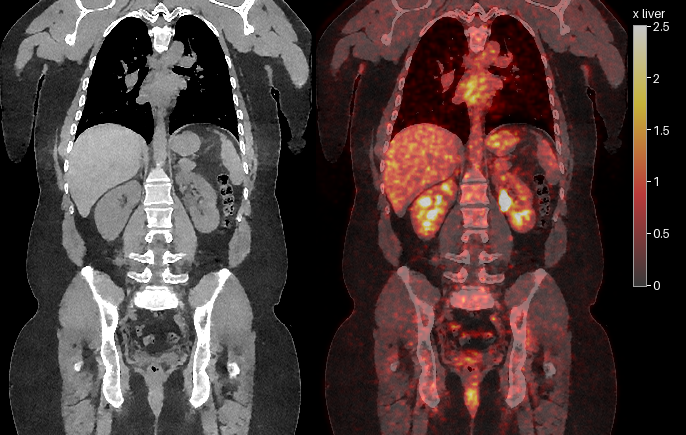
PET/CT with FDG, coronal slice; left: CT; right: fused PET/CT.
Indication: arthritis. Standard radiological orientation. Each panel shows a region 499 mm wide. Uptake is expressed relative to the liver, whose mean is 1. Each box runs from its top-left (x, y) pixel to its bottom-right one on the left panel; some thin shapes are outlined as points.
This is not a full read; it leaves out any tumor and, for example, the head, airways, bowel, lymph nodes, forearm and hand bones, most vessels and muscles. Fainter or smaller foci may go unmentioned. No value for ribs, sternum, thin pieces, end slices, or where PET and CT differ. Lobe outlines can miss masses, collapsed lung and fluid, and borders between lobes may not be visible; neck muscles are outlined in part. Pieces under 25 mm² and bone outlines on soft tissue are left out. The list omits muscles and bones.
The plane lies in the middle of the trunk.
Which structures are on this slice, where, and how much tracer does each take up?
| Structure | Location | Uptake |
|---|---|---|
| right adrenal gland | (138, 162) to (142, 176) | - |
| left kidney | (175, 171) to (219, 231) | mean uptake 1.4 times the liver's |
| right kidney | (94, 180) to (140, 239) | mean uptake 1.6 times the liver's |
| liver | (68, 122) to (146, 216) | mean uptake on this slice 1.0 times the whole liver's mean |
| left lower lobe | (169, 89) to (237, 136) | mean uptake 0.2 times the liver's |
| right lower lobe | (76, 89) to (153, 141) | mean uptake 0.3 times the liver's |
| right middle lobe | (86, 81) to (130, 101) | mean uptake 0.2 times the liver's |
| left upper lobe | (173, 14) to (233, 106) | mean uptake 0.3 times the liver's |
| right upper lobe | (87, 16) to (151, 93) | mean uptake 0.2 times the liver's |
| pancreas | (180, 159) to (195, 169) | mean uptake 0.7 times the liver's |
| spleen | (221, 132) to (242, 184) | mean uptake 0.6 times the liver's |
| stomach | (169, 130) to (200, 155) | mean uptake 1.1 times the liver's; in or next to it: peak uptake 2.2 times the liver's mean |
| left atrium | (145, 80) to (170, 99) | mean uptake 1.8 times the liver's |
| aorta | (152, 114) to (165, 163) and (168, 40) to (183, 63) | mean uptake 0.8 times the liver's |
| portal and splenic vein | (178, 157) to (182, 161) | - |
| pulmonary artery | (180, 57) to (191, 66) and (130, 76) to (135, 80) | mean uptake 0.7 times the liver's |
On PET there is increased uptake at (183, 190) to (195, 210) and (197, 210) to (212, 223), in or next to the left kidney (highest among them: peak above 2.5 times the liver's mean, the top of the scale). Increased uptake in or close to the right kidney lies at (102, 197) to (114, 206), (110, 207) to (123, 219) and (119, 195) to (125, 204); highest among them: peak above 2.5 times the liver's mean, the top of the scale.